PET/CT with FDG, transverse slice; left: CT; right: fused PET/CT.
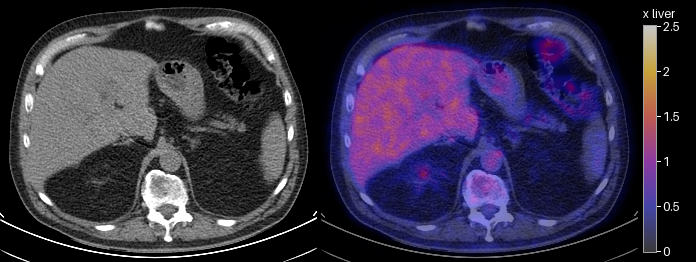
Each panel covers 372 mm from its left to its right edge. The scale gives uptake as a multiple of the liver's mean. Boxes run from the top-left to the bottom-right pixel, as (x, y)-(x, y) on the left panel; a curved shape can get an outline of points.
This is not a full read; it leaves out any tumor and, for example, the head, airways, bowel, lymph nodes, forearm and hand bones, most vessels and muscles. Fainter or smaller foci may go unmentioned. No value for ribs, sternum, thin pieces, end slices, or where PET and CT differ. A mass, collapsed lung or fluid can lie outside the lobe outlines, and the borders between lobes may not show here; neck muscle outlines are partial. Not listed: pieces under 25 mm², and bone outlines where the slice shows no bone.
Abdominal level.
Structures:
Left adrenal gland: (183, 135)-(198, 148)
Right adrenal gland: (115, 138)-(133, 145)
Liver: (30, 47)-(157, 178); here 1.0 times the whole liver's mean
Pancreas: (228, 116)-(236, 128)
Spleen: (261, 115)-(286, 178); mean uptake 0.5 times the liver's
Stomach: (153, 60)-(205, 119); mean uptake 0.7 times the liver's
Aorta: (160, 148)-(180, 170); mean uptake 0.8 times the liver's
Inferior vena cava: (121, 126)-(145, 136)
Portal and splenic vein: (210, 120)-(228, 128) and (105, 93)-(113, 106)
Left deep back muscles: (174, 219)-(218, 239); mean uptake 0.3 times the liver's
Right deep back muscles: (118, 221)-(162, 239); mean uptake 0.3 times the liver's
Vertebrae (parts of two levels): (144, 170)-(190, 219) and outline (152, 217) (160, 217) (166, 221) (175, 217) (185, 217) (187, 219) (177, 221) (168, 230) (171, 239) (166, 240) (164, 238) (166, 227) (157, 221) (151, 220) (150, 218)
Right ribs: (25, 94)-(32, 111) and (24, 135)-(28, 146) and (39, 193)-(51, 204) and (96, 225)-(113, 230)
Left ribs: (285, 91)-(290, 103) and (288, 126)-(293, 139) and (275, 178)-(286, 193) and (218, 220)-(235, 225)